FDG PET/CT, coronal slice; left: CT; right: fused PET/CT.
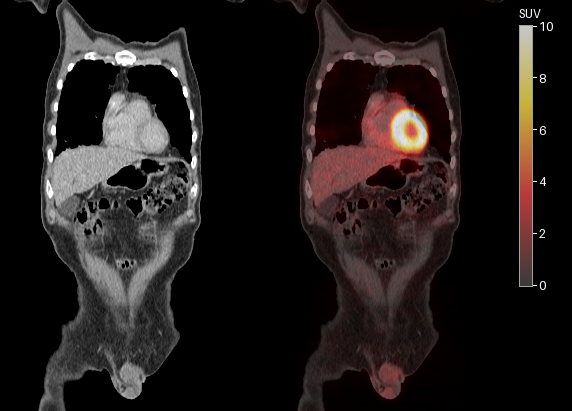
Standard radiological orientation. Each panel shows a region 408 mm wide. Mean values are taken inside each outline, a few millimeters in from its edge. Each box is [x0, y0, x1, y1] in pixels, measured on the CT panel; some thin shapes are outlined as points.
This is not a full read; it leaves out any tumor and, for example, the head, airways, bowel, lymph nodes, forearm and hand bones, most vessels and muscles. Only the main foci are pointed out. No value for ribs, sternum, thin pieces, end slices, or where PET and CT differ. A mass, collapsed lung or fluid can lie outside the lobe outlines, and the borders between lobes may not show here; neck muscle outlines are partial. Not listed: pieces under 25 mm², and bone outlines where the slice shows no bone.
The plane lies in the front part of the trunk.
Anatomy and uptake:
Gallbladder: [58, 197, 77, 213]; SUVmean 0.6, well below the liver
Liver: [52, 146, 145, 205]; SUVmean 1.7
Right middle lobe: [56, 90, 109, 151]; SUVmean 0.7, below the liver
Left upper lobe: outline 151,66 152,68 154,68 155,66 157,66 157,68 158,69 160,69 161,68 163,68 165,69 164,72 163,72 162,74 163,75 171,75 171,76 173,77 173,82 175,84 178,84 177,86 177,89 179,92 181,88 180,86 181,88 181,93 182,94 182,97 184,98 182,99 182,102 183,103 184,101 184,104 186,105 186,110 184,111 184,115 185,116 186,114 186,125 188,126 189,124 189,128 190,129 190,142 190,135 189,134 188,136 186,137 186,138 188,139 188,140 185,140 184,141 184,144 185,145 184,147 185,148 186,148 187,146 189,145 189,147 187,150 188,152 188,155 182,155 180,150 178,149 177,146 176,145 173,145 171,144 172,141 171,140 171,137 169,136 169,129 167,127 166,127 166,124 164,123 164,122 162,121 161,119 160,119 159,116 157,115 157,111 155,110 155,109 156,109 157,112 159,114 161,118 162,117 162,114 164,112 164,111 165,111 166,109 168,108 168,107 169,109 169,110 168,108 167,109 167,113 168,115 165,115 164,117 166,118 169,124 170,122 172,121 171,119 171,113 172,112 171,110 171,107 172,106 172,103 170,102 169,100 168,102 166,102 165,103 166,106 166,105 164,104 162,108 161,108 160,106 157,106 156,104 154,104 154,103 152,102 152,101 156,101 157,100 157,98 158,97 157,95 153,95 152,97 150,98 150,100 150,99 146,97 145,95 141,95 139,91 130,91 129,89 129,79 129,83 130,84 136,84 138,82 139,75 141,72 141,69 140,68 142,71 145,71 146,69 147,71 149,68 150,69 152,68; SUVmean 0.6, well below the liver
Right upper lobe: [63, 60, 118, 91]
Stomach: [102, 158, 168, 190]; SUVmean 0.8, below the liver
Myocardium: outline 150,116 162,120 168,129 168,136 170,137 168,144 158,153 145,151 136,142 136,128 142,120; above SUV 10, the top of the scale
Right atrium: [103, 111, 109, 125]
Left ventricle: [143, 122, 165, 149]; SUVmean 6.7, well above the liver
Right ventricle: [105, 98, 151, 151]; SUVmean 2.9, above the liver
Sternum: [115, 51, 135, 65]
Right ribs: [86, 53, 92, 59] and [68, 64, 72, 70] and [57, 81, 61, 89] and [54, 103, 57, 110] and [51, 126, 55, 134] and [48, 150, 52, 160] and [47, 180, 52, 196]
Left ribs: [169, 69, 175, 76] and [183, 88, 186, 97] and [189, 111, 192, 119] and [191, 131, 195, 140] and [191, 156, 195, 168] and [191, 184, 196, 194]